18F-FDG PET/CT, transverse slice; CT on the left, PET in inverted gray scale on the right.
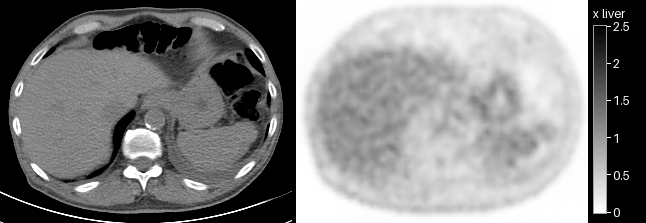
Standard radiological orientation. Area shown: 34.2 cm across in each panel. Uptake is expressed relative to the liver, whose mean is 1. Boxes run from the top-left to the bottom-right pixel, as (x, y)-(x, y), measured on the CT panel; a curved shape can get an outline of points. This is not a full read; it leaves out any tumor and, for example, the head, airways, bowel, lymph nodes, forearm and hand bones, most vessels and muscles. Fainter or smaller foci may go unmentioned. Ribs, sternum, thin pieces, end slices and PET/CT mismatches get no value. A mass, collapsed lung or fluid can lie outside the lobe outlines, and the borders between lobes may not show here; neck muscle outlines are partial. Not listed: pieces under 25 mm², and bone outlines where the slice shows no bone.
Lower chest and upper abdomen.
| Structure | Location | Uptake |
|---|---|---|
| liver | (20, 49)-(166, 177) | mean uptake on this slice 1.0 times the whole liver's mean |
| right lower lobe | outline (130, 113) (133, 114) (133, 117) (122, 130) (119, 147) (112, 158) (114, 132) (117, 124) and (90, 168)-(103, 176) | - |
| left upper lobe | (246, 50)-(262, 71) | - |
| spleen | (177, 122)-(257, 169) | mean uptake 0.9 times the liver's |
| stomach | (161, 72)-(224, 129) | mean uptake 0.9 times the liver's |
| aorta | (144, 109)-(165, 128) | mean uptake 0.7 times the liver's |
| inferior vena cava | (112, 104)-(130, 117) | - |
| left deep back muscles | (148, 177)-(195, 201) | mean uptake 0.4 times the liver's |
| right deep back muscles | (90, 178)-(138, 201) | mean uptake 0.5 times the liver's |
| vertebrae (parts of two levels) | (125, 129)-(158, 145) and (133, 153)-(149, 156) and (125, 166)-(132, 172) and outline (133, 170) (142, 174) (150, 170) (160, 172) (158, 175) (150, 176) (146, 180) (143, 188) (137, 178) (125, 175) (125, 173) | - |
| right ribs | (31, 50)-(45, 64) and (15, 82)-(21, 96) and (13, 118)-(20, 134) and (31, 164)-(47, 179) and (75, 182)-(97, 191) | - |
| left ribs | (251, 46)-(264, 61) and (269, 82)-(275, 96) and (269, 118)-(276, 134) and (236, 161)-(254, 177) and (184, 180)-(207, 189) | - |